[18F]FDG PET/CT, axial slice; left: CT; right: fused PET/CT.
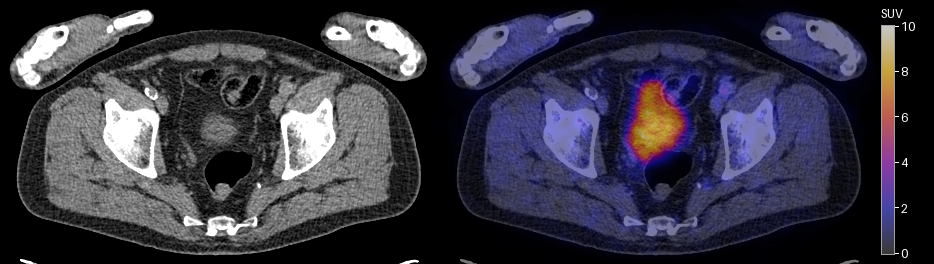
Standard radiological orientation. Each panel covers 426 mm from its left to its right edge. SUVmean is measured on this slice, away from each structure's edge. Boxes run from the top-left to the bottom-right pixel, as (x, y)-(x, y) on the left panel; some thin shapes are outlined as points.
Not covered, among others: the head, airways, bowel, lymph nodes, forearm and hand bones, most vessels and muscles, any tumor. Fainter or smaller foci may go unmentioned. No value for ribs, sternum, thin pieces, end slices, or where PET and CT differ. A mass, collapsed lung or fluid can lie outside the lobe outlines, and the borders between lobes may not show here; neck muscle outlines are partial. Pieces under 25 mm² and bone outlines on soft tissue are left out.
Pelvic level.
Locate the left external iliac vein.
At (270, 94)-(284, 113).
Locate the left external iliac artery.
At (279, 82)-(294, 96).
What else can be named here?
Right gluteus medius: (47, 105)-(97, 178); SUVmean 1.1
Left ilium and acetabulum: (281, 99)-(335, 179); SUVmean 1.4
Right gluteus minimus: outline (88, 99) (95, 100) (101, 139) (121, 167) (99, 158) (82, 133) (82, 111); SUVmean 1.2
Right gluteus maximus: (48, 165)-(184, 235); SUVmean 0.7
Right external iliac artery: (145, 88)-(157, 99)
Right external iliac vein: (156, 96)-(167, 112)
Sacrum: (207, 216)-(257, 235) and (184, 216)-(203, 224); SUVmean 0.9
Left iliopsoas: (288, 74)-(337, 110); SUVmean 0.9
Urinary bladder: (200, 114)-(237, 144); peak SUV 8.9 in this picture
Right ilium and acetabulum: (104, 99)-(158, 178); SUVmean 1.5
Left gluteus minimus: outline (341, 97) (348, 97) (346, 112) (352, 123) (351, 138) (331, 165) (316, 172) (338, 135); SUVmean 1.0
Left gluteus maximus: outline (378, 176) (384, 176) (386, 183) (383, 198) (378, 201) (313, 216) (275, 235) (264, 236) (258, 232) (265, 217) (302, 194) (326, 193) (356, 180); SUVmean 0.6
Right iliopsoas: (104, 79)-(149, 110); SUVmean 0.9
Left gluteus medius: (310, 96)-(386, 185); SUVmean 0.9
On PET there is increased uptake at (186, 80)-(244, 161), in or next to the urinary bladder (peak SUV 8.9 in this picture).